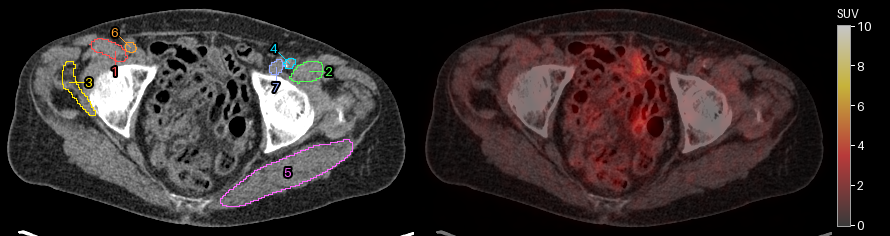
[18F]FDG PET/CT, axial view; left: CT; right: fused PET/CT.
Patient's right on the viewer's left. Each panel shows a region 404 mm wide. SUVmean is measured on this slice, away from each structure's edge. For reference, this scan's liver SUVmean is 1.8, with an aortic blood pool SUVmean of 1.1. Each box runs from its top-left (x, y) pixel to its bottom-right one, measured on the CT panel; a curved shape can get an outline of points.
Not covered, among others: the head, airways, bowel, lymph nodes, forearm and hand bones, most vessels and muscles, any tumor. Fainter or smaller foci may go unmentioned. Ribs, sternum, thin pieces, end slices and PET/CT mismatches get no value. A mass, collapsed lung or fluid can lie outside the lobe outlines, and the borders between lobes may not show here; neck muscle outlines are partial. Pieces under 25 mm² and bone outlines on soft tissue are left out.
The slice passes through the pelvis.
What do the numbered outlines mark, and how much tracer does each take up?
1: right iliopsoas muscle, mean SUV 1.2
2: left iliopsoas muscle, mean SUV 1.1
3: right gluteus minimus, mean SUV 0.5
4: left external iliac or femoral artery
5: left gluteus maximus, mean SUV 0.6
6: right external iliac or femoral artery
7: left external iliac or femoral vein
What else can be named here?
Bladder: (209, 54) to (219, 68)
Right external iliac or femoral vein: (134, 49) to (145, 61)
Right gluteus maximus: outline (56, 121) (73, 122) (101, 135) (161, 190) (164, 201) (146, 200) (83, 168) (66, 151) (54, 129); mean SUV 0.6
Left gluteus medius: (331, 129) to (344, 138)
Right gluteus medius: (34, 62) to (73, 118); mean SUV 0.8
Left pelvic bone around the acetabulum: (251, 70) to (312, 152); mean SUV 0.7
Right iliac bone and acetabulum: (92, 64) to (158, 137); mean SUV 0.6
Coccyx or lowest sacrum: (176, 196) to (204, 206)
Left femur: (270, 87) to (310, 123) and (338, 114) to (342, 121); mean SUV 0.5
Right femur: (90, 69) to (126, 103); mean SUV 0.4